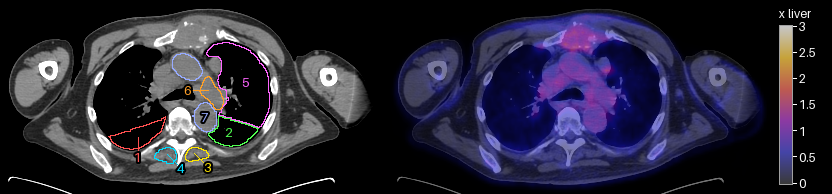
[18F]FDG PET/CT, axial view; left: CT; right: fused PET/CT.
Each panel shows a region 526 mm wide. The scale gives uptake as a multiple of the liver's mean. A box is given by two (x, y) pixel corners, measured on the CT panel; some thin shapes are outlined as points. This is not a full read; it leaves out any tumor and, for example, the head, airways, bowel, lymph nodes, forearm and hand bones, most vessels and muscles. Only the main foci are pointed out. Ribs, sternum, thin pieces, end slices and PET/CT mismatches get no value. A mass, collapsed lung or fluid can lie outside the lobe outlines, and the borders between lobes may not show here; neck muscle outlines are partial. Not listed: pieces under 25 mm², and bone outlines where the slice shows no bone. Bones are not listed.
The slice passes through the chest.
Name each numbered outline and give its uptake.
1: lower lobe of the right lung, about 0.4 x liver
2: lower lobe of the left lung, about 0.4 x liver
3: left paraspinal muscles, about 0.4 x liver
4: right paraspinal muscles, about 0.4 x liver
5: upper lobe of the left lung, about 0.3 x liver
6: pulmonary artery, about 0.9 x liver
7: aorta, about 0.9 x liver
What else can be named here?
Upper lobe of the right lung: (95, 47)-(166, 135); about 0.3 x liver
There is a focus of increased uptake in the chest, near the midline (up to 1.4 x liver), at (182, 45)-(188, 49).